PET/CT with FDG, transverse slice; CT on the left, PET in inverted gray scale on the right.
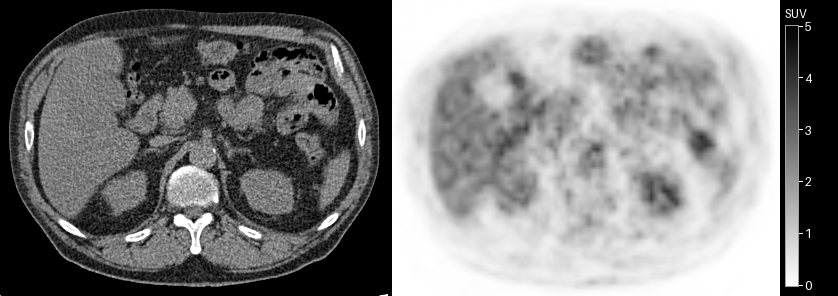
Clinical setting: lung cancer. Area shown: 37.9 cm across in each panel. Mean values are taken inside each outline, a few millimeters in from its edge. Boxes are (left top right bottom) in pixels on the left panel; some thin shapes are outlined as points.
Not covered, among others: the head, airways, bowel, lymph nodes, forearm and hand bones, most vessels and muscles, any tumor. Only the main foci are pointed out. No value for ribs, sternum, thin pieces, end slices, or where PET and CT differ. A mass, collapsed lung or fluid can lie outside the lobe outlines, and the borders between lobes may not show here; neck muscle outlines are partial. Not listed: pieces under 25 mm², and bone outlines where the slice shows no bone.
Abdomen.
[{"structure": "left adrenal gland", "location": "(223 140 250 157)"}, {"structure": "right adrenal gland", "location": "(145 148 160 153)"}, {"structure": "left kidney", "location": "(240 169 293 213)", "uptake": "SUVmean about 2.7, above the liver"}, {"structure": "right kidney", "location": "(101 169 147 213)", "uptake": "SUVmean about 2.4, similar to the liver"}, {"structure": "liver", "location": "(38 38 139 216)", "uptake": "SUVmean about 2.2"}, {"structure": "pancreas", "location": "(158 86 191 128)", "uptake": "SUVmean about 2.0, similar to the liver"}, {"structure": "spleen", "location": "(320 151 348 207)", "uptake": "SUVmean about 1.7, below the liver"}, {"structure": "aorta", "location": "(189 143 216 167)", "uptake": "SUVmean about 2.5, similar to the liver"}, {"structure": "inferior vena cava", "location": "(149 135 173 147)"}, {"structure": "portal and splenic vein", "location": "(185 102 194 111)"}, {"structure": "left deep back muscles", "location": "(203 225 287 267)", "uptake": "SUVmean about 0.7"}, {"structure": "right deep back muscles", "location": "(108 229 188 267)", "uptake": "SUVmean about 0.6"}, {"structure": "vertebrae (parts of two levels)", "location": "(169 166 204 182) and (174 214 182 224) and (203 214 211 219) and outline 181,219 190,220 192,223 200,219 210,220 200,229 197,237 200,248 197,253 192,253 192,237 189,229 184,225 178,225"}, {"structure": "right ribs", "location": "(24 122 33 148) and (58 219 83 236) and (126 229 148 241)"}, {"structure": "left ribs", "location": "(358 118 364 144) and (318 214 337 228) and (240 226 260 238)"}]